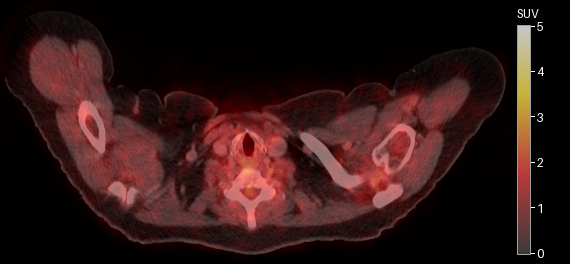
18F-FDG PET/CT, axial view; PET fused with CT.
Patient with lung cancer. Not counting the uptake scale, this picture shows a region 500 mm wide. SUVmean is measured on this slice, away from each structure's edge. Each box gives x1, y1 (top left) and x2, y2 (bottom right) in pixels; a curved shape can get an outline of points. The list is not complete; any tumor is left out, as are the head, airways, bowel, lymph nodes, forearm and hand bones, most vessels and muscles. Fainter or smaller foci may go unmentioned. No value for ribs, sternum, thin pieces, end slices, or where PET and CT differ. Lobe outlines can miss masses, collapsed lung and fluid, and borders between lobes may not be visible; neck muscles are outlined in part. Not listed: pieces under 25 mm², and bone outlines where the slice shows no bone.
The slice passes through the lower neck.
[{"structure": "left deep back muscles (part)", "location": "x1=257 y1=201 x2=285 y2=223", "uptake": "SUVmean about 1.0"}, {"structure": "right deep back muscles (part)", "location": "x1=214 y1=200 x2=243 y2=222", "uptake": "SUVmean about 1.1"}, {"structure": "left clavicle", "location": "outline 301,133 318,140 344,170 352,174 369,174 373,185 363,183 349,188 338,183 318,155 302,140", "uptake": "SUVmean about 0.7"}, {"structure": "right clavicle", "location": "x1=127 y1=188 x2=138 y2=203 and x1=148 y1=190 x2=158 y2=200"}, {"structure": "left humerus", "location": "x1=372 y1=124 x2=414 y2=178", "uptake": "SUVmean about 1.3"}, {"structure": "right humerus", "location": "x1=78 y1=100 x2=105 y2=154", "uptake": "SUVmean about 1.2"}, {"structure": "left scapula", "location": "x1=370 y1=173 x2=401 y2=207", "uptake": "SUVmean about 1.0"}, {"structure": "right scapula", "location": "x1=108 y1=183 x2=127 y2=200"}, {"structure": "vertebra", "location": "outline 242,171 258,172 267,185 280,183 274,188 274,196 261,199 255,205 252,227 249,227 244,206 237,199 227,197 219,185 221,182 231,185", "uptake": "SUVmean about 1.7"}]